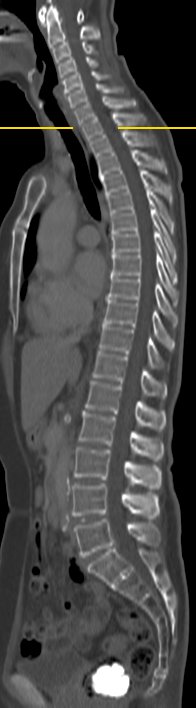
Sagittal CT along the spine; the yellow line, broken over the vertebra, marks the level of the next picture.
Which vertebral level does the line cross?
Level: T1.
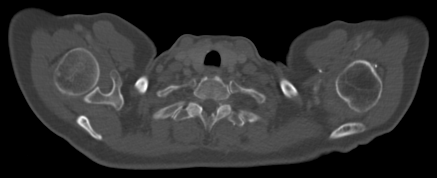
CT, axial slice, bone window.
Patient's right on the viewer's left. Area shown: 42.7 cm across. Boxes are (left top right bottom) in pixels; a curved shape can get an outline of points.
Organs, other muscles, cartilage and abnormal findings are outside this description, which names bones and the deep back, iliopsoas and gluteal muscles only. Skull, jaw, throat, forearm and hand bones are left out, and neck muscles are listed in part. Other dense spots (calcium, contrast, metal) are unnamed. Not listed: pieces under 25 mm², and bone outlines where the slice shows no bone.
The T1 vertebra is at (193 77 229 99) and (196 111 226 130). Part of T2: (174 103 201 121) and (217 105 243 125). The left rib 1 is at (230 83 264 102). The left rib 2 is at (239 110 259 121). The right rib 1 is at (157 86 177 96). Right rib 2 at (153 101 184 118). Left clavicle: (280 78 297 97). Right clavicle at (135 75 147 94). Left humerus: (335 59 382 111). The right humerus is at (54 48 99 96). The left scapula is at (331 122 363 138) and (308 96 319 107). The right scapula is at (81 73 122 109) and (76 115 101 139). The left paraspinal muscles are at (213 122 238 144). Right paraspinal muscles at (176 120 201 142).